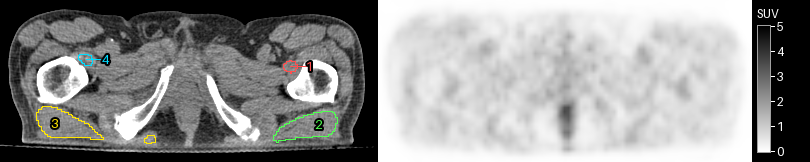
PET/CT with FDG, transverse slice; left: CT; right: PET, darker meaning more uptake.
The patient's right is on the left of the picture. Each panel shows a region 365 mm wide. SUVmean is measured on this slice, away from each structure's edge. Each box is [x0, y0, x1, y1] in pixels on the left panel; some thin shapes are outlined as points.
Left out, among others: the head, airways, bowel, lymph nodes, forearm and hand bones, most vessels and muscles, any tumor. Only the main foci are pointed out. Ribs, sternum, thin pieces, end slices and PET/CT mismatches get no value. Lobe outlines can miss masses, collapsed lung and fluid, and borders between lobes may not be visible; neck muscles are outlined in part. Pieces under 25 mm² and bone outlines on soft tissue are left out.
The slice passes through the pelvis.
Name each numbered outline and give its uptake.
1: left iliopsoas
2: left gluteus maximus, SUVmean 0.7
3: right gluteus maximus, SUVmean 0.8
4: right iliopsoas
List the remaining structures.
Left inferior pubic (ischiopubic) ramus and ischium: outline 207,75 214,81 221,100 248,118 251,126 248,130 257,129 255,139 242,139 222,119 207,86; SUVmean 0.9
Right inferior pubic (ischiopubic) ramus and ischium: outline 167,66 172,66 171,74 151,116 134,136 129,139 122,137 115,128 116,117 146,103 155,93 162,69; SUVmean 0.7
Left femur: [288, 59, 337, 103]; SUVmean 0.9
Right femur: [36, 56, 88, 104]; SUVmean 0.7